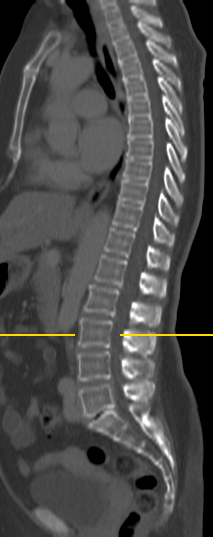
The yellow line on this side view shows where the following axial slice lies.
The line runs through the body of L3.
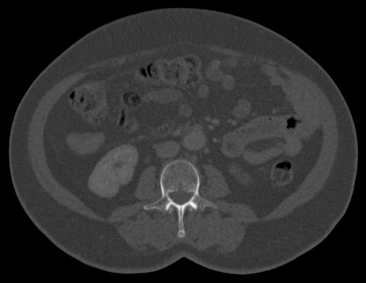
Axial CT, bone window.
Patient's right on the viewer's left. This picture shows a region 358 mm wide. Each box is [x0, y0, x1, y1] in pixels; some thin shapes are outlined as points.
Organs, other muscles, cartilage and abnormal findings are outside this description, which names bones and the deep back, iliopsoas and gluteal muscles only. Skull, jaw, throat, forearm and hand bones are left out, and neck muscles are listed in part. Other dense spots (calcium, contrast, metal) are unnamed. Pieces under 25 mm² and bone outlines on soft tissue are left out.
[{"structure": "L3 vertebra", "location": "outline 177,160 195,166 199,177 198,194 214,206 206,205 201,209 186,206 182,214 182,237 177,236 179,215 175,206 169,205 165,211 143,208 160,199 163,167"}, {"structure": "left deep back muscles", "location": "[187, 209, 240, 249]"}, {"structure": "right deep back muscles", "location": "[122, 212, 177, 248]"}, {"structure": "left psoas", "location": "[204, 165, 227, 197]"}, {"structure": "right psoas", "location": "[136, 167, 154, 198]"}]